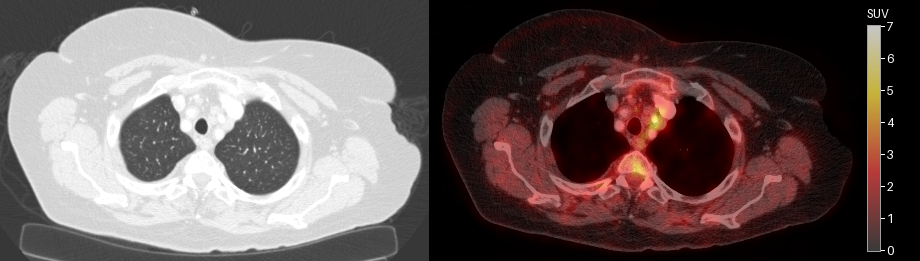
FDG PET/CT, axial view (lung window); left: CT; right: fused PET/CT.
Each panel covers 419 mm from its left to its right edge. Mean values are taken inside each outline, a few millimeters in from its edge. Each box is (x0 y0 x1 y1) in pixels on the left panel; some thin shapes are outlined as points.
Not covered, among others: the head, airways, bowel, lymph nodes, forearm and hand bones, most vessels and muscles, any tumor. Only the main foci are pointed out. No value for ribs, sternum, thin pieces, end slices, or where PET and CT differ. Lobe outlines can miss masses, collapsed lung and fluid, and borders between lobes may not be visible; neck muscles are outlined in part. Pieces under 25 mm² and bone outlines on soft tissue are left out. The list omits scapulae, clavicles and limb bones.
The slice passes through the chest.
Outlined structures:
Left upper lobe: (215 100 298 194); SUVmean 0.6
Right upper lobe: (120 95 194 180); SUVmean 0.4
Left deep back muscles: (203 197 231 217); SUVmean 1.2
Right deep back muscles: (165 194 194 214); SUVmean 1.4
Sternum: (186 68 240 93)
Vertebrae (parts of two levels): (185 151 219 174) and (183 177 193 185) and (208 178 219 187) and (166 186 185 197) and (202 188 213 199) and (215 188 233 203); SUVmean 3.3
Right ribs: outline 171,75 173,84 172,86 168,85 165,93 158,94 134,108 138,98 147,95 158,81 and (108 118 119 146) and (120 176 182 194)
Left ribs: (254 83 281 110) and (292 120 307 143) and outline 221,171 226,180 255,200 262,200 279,191 300,172 302,176 290,193 270,202 257,203 235,198 221,182
Focal uptake in the chest, left of the midline, at (216 110 230 129): peak SUV 6.0 in this picture.